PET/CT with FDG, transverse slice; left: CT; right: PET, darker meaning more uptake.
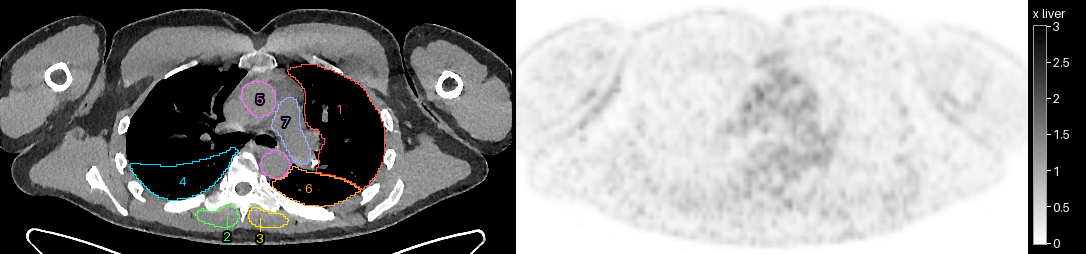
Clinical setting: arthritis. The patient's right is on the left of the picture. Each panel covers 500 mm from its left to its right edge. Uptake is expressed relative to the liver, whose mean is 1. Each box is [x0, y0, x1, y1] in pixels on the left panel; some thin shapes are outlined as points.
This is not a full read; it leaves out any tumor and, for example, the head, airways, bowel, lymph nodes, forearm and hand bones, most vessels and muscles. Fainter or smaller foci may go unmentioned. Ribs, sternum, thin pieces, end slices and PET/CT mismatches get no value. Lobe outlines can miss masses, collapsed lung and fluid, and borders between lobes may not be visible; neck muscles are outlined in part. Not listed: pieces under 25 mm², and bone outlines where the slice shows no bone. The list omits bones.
The slice passes through the chest.
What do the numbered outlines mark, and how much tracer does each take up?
1: left upper lobe, mean uptake 0.3 times the liver's
2: right deep back muscles, mean uptake 0.4 times the liver's
3: left deep back muscles, mean uptake 0.3 times the liver's
4: right lower lobe, mean uptake 0.3 times the liver's
5: aorta, mean uptake 0.8 times the liver's
6: left lower lobe, mean uptake 0.4 times the liver's
7: pulmonary artery, mean uptake 0.8 times the liver's
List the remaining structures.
Right upper lobe: [126, 66, 246, 165]; mean uptake 0.2 times the liver's